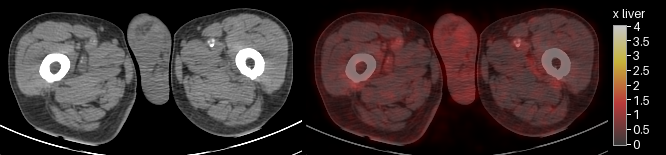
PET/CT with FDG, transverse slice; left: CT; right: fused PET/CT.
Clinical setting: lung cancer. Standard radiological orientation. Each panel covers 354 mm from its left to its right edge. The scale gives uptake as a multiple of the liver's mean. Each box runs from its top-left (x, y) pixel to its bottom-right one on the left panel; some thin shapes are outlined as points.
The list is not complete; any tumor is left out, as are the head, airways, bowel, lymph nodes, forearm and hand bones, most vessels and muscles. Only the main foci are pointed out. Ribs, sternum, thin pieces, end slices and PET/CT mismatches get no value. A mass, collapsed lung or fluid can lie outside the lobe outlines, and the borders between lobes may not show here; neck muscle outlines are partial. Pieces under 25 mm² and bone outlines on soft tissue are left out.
Upper thighs.
Left femur, (236, 48) to (264, 79), mean uptake 0.3 times the liver's. The right femur is at (39, 53) to (69, 82), mean uptake 0.4 times the liver's.